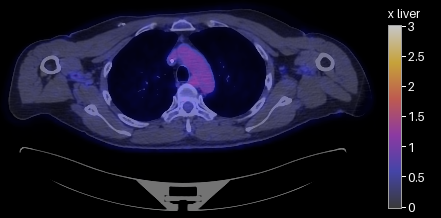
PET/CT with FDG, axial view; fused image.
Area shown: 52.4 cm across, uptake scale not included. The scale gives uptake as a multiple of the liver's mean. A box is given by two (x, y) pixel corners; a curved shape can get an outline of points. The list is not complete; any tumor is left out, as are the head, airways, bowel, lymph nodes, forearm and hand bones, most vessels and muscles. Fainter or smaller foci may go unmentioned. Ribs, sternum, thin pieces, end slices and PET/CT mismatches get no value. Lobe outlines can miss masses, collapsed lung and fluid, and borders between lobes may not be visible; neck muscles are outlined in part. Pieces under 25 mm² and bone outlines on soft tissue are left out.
The slice passes through the chest.
On this slice:
- Left lower lobe: (203, 99)-(251, 116)
- Left upper lobe: (190, 29)-(264, 104); mean uptake 0.2 times the liver's
- Right upper lobe: (109, 32)-(175, 119); mean uptake 0.2 times the liver's
- Aorta: (184, 51)-(212, 89); mean uptake 0.9 times the liver's
- Left deep back muscles: (191, 118)-(213, 132); mean uptake 0.3 times the liver's
- Right deep back muscles: (163, 118)-(184, 135); mean uptake 0.3 times the liver's
- Left humerus: (315, 53)-(334, 70); mean uptake 0.2 times the liver's
- Right humerus: (41, 55)-(60, 73); mean uptake 0.2 times the liver's
- Left scapula: outline (283, 96) (290, 98) (290, 102) (274, 108) (261, 125) (259, 124) (249, 130) (246, 129) (262, 121)
- Right scapula: outline (89, 104) (92, 104) (111, 126) (115, 129) (126, 131) (129, 135) (119, 133) (108, 125) (101, 117) (88, 113) (85, 110) (85, 107)
- Sternum: (171, 19)-(194, 30)
- Vertebrae (parts of two levels): (179, 84)-(195, 91) and (165, 95)-(212, 121) and (187, 120)-(190, 131); mean uptake 0.5 times the liver's
- Right ribs: (135, 25)-(151, 35) and (103, 62)-(111, 75) and (102, 91)-(110, 104) and (162, 97)-(175, 117) and outline (118, 114) (140, 122) (141, 124) (142, 122) (143, 124) (147, 124) (141, 127) (130, 125) (125, 123)
- Left ribs: (216, 23)-(226, 26) and (255, 43)-(267, 59) and (266, 73)-(270, 89) and (199, 97)-(215, 116) and (245, 97)-(265, 117)